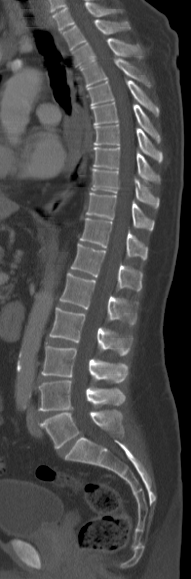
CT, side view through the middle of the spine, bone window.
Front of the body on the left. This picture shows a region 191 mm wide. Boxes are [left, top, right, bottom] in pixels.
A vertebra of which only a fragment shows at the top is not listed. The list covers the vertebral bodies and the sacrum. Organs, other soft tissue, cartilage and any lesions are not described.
The T1 vertebra is at [55, 10, 71, 27]. The T2 vertebra is at [64, 27, 83, 46]. T3: [74, 45, 94, 64]. T4: [83, 64, 103, 84]. T5 at [90, 83, 112, 103]. T6: [94, 104, 116, 123]. T7 at [96, 125, 119, 144]. T8 at [95, 148, 119, 168]. The T9 vertebra is at [94, 170, 119, 191]. T10 at [89, 194, 115, 218]. The T11 vertebra is at [83, 220, 111, 246]. T12: [74, 247, 103, 274]. L1: [62, 275, 94, 307]. L2 at [51, 310, 83, 340]. L3: [44, 347, 75, 376]. The L4 vertebra is at [41, 380, 69, 410]. L5 at [44, 413, 77, 445]. The sacrum and coccyx are at [64, 431, 155, 567].